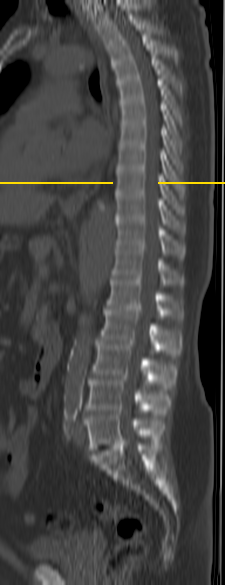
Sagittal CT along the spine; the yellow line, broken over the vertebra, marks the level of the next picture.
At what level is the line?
The slice is at T9.
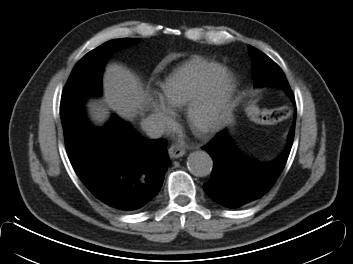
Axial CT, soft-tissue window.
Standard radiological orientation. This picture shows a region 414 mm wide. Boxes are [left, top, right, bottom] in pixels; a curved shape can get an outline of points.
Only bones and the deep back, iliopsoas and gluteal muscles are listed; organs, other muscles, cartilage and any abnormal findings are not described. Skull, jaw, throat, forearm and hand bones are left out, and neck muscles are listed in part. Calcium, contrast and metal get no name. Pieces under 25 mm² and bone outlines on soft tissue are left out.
Part of T8 at [180, 216, 184, 225]. T9 vertebra: outline 177,171 190,177 195,190 194,202 208,210 208,218 194,210 171,210 156,219 156,213 170,203 169,178. The left 6th rib is at [268, 51, 286, 69]. Left 7th rib at [295, 89, 302, 114]. Left 8th rib: [286, 140, 297, 171]. Left 9th rib at [221, 210, 253, 217]. Right 6th rib: [78, 45, 86, 56]. Right 7th rib: [53, 86, 61, 117]. Right 8th rib: outline 60,147 64,150 79,188 84,195 70,177 62,160. Right 9th rib: [123, 213, 148, 222]. The left deep back muscles are at [186, 214, 224, 233]. Right deep back muscles at [142, 214, 178, 234].